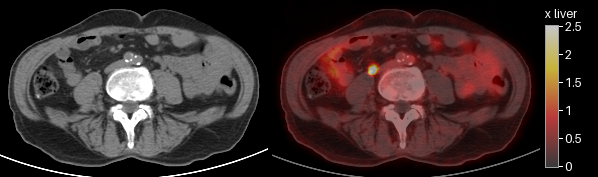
18F-FDG PET/CT, axial slice; CT on the left, PET fused with CT on the right.
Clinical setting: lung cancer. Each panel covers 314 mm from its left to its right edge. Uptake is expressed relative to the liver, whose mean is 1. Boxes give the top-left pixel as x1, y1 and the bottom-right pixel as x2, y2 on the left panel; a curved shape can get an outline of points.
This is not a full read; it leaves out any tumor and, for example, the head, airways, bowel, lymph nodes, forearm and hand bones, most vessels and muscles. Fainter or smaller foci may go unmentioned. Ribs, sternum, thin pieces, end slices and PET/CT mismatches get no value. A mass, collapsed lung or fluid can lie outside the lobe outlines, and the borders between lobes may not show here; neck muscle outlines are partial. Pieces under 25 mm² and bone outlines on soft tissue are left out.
The slice passes through the abdomen.
Structures:
- Left common iliac artery: x1=134 y1=55 x2=142 y2=64
- Right common iliac artery: x1=124 y1=53 x2=133 y2=62
- Left deep back muscles: x1=137 y1=119 x2=186 y2=154; mean uptake 0.3 times the liver's
- Right deep back muscles: x1=76 y1=119 x2=124 y2=154; mean uptake 0.3 times the liver's
- Left psoas: x1=154 y1=71 x2=180 y2=103; mean uptake 0.2 times the liver's
- Right psoas: x1=75 y1=73 x2=101 y2=108; mean uptake 0.3 times the liver's
- Vertebrae (parts of two levels): x1=106 y1=68 x2=152 y2=100 and x1=110 y1=105 x2=120 y2=112 and x1=140 y1=105 x2=152 y2=116 and outline 140,109 146,117 134,125 133,144 130,147 125,128 113,115 116,110 119,110 130,120; mean uptake 0.5 times the liver's
Further areas of uptake in the abdomen or pelvis: x1=97 y1=66 x2=104 y2=73; peak above 2.5 times the liver's mean, the top of the scale.